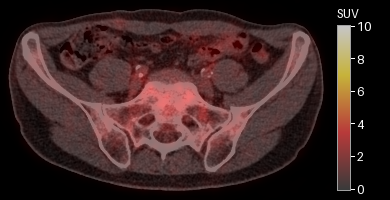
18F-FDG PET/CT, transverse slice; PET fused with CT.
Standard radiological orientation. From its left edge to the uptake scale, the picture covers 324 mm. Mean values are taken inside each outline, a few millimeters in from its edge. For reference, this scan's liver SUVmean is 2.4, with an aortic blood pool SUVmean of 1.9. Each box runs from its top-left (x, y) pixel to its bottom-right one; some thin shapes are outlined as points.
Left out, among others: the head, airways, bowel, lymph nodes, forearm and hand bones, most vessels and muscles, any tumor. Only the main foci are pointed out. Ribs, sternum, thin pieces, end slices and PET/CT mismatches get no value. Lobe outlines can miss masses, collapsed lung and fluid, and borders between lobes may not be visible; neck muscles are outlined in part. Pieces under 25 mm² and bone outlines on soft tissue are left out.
Pelvis.
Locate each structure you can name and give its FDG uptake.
[{"structure": "left iliac artery", "location": "(201, 68) to (211, 76)"}, {"structure": "right iliac artery", "location": "(135, 65) to (147, 76)"}, {"structure": "left iliac vein", "location": "(194, 76) to (213, 93)"}, {"structure": "right iliac vein", "location": "(129, 76) to (140, 92)"}, {"structure": "left deep back muscles", "location": "(168, 150) to (199, 173)", "uptake": "SUVmean 0.7"}, {"structure": "right deep back muscles", "location": "(132, 148) to (157, 172)", "uptake": "SUVmean 0.7"}, {"structure": "left gluteus maximus", "location": "(229, 133) to (279, 169)", "uptake": "SUVmean 0.7"}, {"structure": "right gluteus maximus", "location": "(49, 125) to (105, 167)", "uptake": "SUVmean 0.6"}, {"structure": "left gluteus medius", "location": "outline (308, 61) (313, 62) (314, 78) (299, 109) (284, 123) (251, 140) (241, 141) (252, 117) (287, 90)", "uptake": "SUVmean 0.7"}, {"structure": "right gluteus medius", "location": "outline (20, 68) (33, 74) (44, 87) (73, 107) (90, 124) (93, 133) (83, 135) (41, 112) (21, 87) (18, 80)", "uptake": "SUVmean 0.7"}, {"structure": "left iliopsoas", "location": "(212, 51) to (288, 104)", "uptake": "SUVmean 0.8"}, {"structure": "right iliopsoas", "location": "(47, 57) to (130, 100)", "uptake": "SUVmean 0.8"}, {"structure": "left ilium", "location": "outline (297, 30) (310, 39) (299, 69) (285, 86) (269, 96) (248, 117) (230, 158) (214, 170) (206, 169) (204, 154) (208, 141) (212, 134) (232, 120) (232, 107) (247, 107) (259, 101) (285, 75) (292, 34)", "uptake": "SUVmean 1.3"}, {"structure": "right ilium", "location": "outline (29, 31) (39, 36) (40, 53) (54, 80) (83, 101) (99, 102) (105, 118) (122, 131) (124, 139) (127, 137) (130, 150) (127, 166) (117, 166) (103, 152) (86, 113) (68, 96) (47, 84) (24, 58) (21, 41)", "uptake": "SUVmean 1.3"}, {"structure": "sacrum", "location": "(103, 81) to (233, 160)", "uptake": "SUVmean 2.2"}]